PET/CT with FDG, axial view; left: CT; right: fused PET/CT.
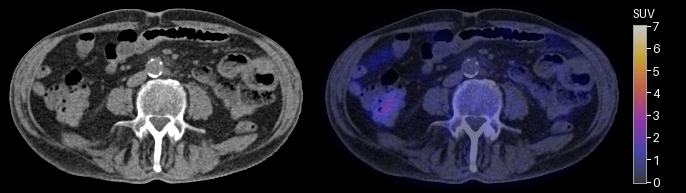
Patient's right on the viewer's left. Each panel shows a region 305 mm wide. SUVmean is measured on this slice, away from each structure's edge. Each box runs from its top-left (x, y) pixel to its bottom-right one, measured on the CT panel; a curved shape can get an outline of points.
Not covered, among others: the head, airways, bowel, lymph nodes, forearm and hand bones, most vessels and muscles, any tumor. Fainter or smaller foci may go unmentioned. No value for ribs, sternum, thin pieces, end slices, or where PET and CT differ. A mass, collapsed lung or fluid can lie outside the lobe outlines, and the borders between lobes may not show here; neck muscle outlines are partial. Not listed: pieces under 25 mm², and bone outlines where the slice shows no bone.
Abdomen.
[{"structure": "aorta", "location": "(146, 58) to (163, 76)", "uptake": "SUVmean about 0.7"}, {"structure": "inferior vena cava", "location": "(127, 71) to (146, 85)"}, {"structure": "left deep back muscles", "location": "(164, 140) to (217, 178)", "uptake": "SUVmean about 0.4"}, {"structure": "right deep back muscles", "location": "(95, 135) to (151, 178)", "uptake": "SUVmean about 0.4"}, {"structure": "left psoas", "location": "(189, 86) to (210, 117)", "uptake": "SUVmean about 0.7"}, {"structure": "right psoas", "location": "(107, 88) to (131, 114)", "uptake": "SUVmean about 0.7"}, {"structure": "vertebra", "location": "outline (152, 80) (179, 83) (185, 94) (182, 119) (187, 125) (203, 131) (184, 128) (175, 139) (174, 129) (167, 128) (160, 138) (160, 168) (157, 171) (154, 168) (155, 138) (151, 131) (144, 128) (138, 136) (128, 125) (115, 125) (137, 117) (138, 92)", "uptake": "SUVmean about 1.0"}]